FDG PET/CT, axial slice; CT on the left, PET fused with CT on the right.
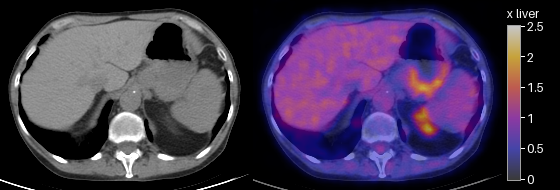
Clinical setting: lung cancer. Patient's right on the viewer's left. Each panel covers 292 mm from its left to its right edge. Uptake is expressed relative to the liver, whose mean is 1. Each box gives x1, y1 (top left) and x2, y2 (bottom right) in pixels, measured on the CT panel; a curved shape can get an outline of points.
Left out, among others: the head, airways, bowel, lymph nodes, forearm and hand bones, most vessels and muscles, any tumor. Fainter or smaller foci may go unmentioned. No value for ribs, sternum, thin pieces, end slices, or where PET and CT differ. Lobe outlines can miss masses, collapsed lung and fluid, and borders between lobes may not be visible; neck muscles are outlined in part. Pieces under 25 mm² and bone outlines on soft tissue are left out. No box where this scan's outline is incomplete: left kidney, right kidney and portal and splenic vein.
Level of the lung bases and upper abdomen.
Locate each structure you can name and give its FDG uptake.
On this slice:
Liver: x1=21 y1=20 x2=160 y2=128; mean uptake on this slice 1.0 times the whole liver's mean
Lower lobe of the left lung: x1=213 y1=93 x2=229 y2=135 and x1=145 y1=123 x2=151 y2=138
Lower lobe of the right lung: outline 108,102 111,104 106,115 105,140 96,153 85,158 66,158 52,153 36,140 20,114 20,107 25,119 34,127 43,131 66,133 72,142 79,145 89,140 and x1=28 y1=52 x2=37 y2=65; about 0.5 x liver
Spleen: x1=171 y1=69 x2=222 y2=132; about 0.9 x liver
Stomach with its contents: x1=136 y1=22 x2=197 y2=100; about 0.5 x liver; in or next to it: up to 2.1 x liver
Aorta: x1=120 y1=91 x2=140 y2=110; about 0.9 x liver
IVC: x1=101 y1=82 x2=110 y2=90
Left paraspinal muscles: x1=133 y1=157 x2=187 y2=177; about 0.6 x liver
Right paraspinal muscles: x1=73 y1=160 x2=123 y2=175; about 0.7 x liver
Vertebrae (parts of two levels): x1=108 y1=113 x2=142 y2=142 and x1=117 y1=153 x2=138 y2=177
Right ribs: x1=15 y1=74 x2=19 y2=86 and x1=18 y1=116 x2=26 y2=133 and x1=91 y1=153 x2=101 y2=159 and x1=52 y1=154 x2=65 y2=162
Left ribs: x1=218 y1=49 x2=225 y2=59 and x1=228 y1=71 x2=232 y2=81 and x1=228 y1=105 x2=232 y2=119 and x1=197 y1=147 x2=210 y2=158 and x1=157 y1=154 x2=173 y2=159
Focal uptake in the lower chest or upper abdomen, left of the midline, at x1=173 y1=126 x2=178 y2=130: up to 2.2 x liver.